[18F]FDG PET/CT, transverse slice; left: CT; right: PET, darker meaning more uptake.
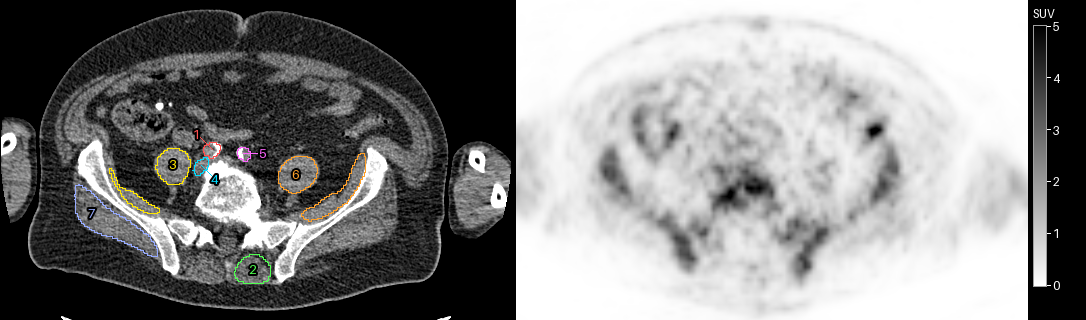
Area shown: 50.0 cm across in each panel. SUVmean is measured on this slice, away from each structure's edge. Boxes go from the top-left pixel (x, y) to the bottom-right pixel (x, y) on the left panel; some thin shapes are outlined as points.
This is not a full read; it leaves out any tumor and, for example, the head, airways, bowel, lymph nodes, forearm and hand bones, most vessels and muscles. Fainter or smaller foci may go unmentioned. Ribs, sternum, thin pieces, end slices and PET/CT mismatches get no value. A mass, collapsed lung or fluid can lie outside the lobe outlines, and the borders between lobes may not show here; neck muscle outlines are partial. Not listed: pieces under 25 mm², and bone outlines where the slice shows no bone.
Pelvic level.
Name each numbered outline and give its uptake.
1: right iliac artery
2: left deep back muscles, SUVmean about 0.8
3: right psoas and iliacus, SUVmean about 1.1
4: right common iliac vein
5: left common iliac artery
6: left psoas and iliacus, SUVmean about 1.2
7: right gluteus medius, SUVmean about 0.8
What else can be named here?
Left common iliac vein: (220, 156) to (233, 164)
Right deep back muscles: (184, 248) to (220, 281); SUVmean about 0.8
Left gluteus maximus: (312, 265) to (330, 273)
Left gluteus medius: outline (386, 188) (390, 188) (396, 204) (396, 219) (390, 233) (367, 246) (301, 263) (301, 254) (309, 245) (337, 225) (367, 211); SUVmean about 0.9
Left ilium: outline (369, 147) (377, 150) (387, 164) (376, 195) (304, 244) (294, 261) (293, 275) (278, 281) (275, 261) (286, 249) (298, 225) (322, 222) (348, 203) (365, 176); SUVmean about 2.9
Right ilium: outline (94, 139) (99, 139) (102, 144) (103, 166) (117, 195) (138, 213) (163, 220) (179, 259) (179, 269) (174, 275) (164, 269) (160, 248) (151, 234) (136, 219) (98, 193) (78, 169) (81, 151); SUVmean about 2.8
Sacrum: (238, 211) to (296, 249) and (167, 219) to (217, 249); SUVmean about 2.4
Vertebra: (197, 162) to (259, 219); SUVmean about 3.2
There is increased uptake outside the named organs at (353, 126) to (364, 136) (peak over SUV 5, where the scale ends).